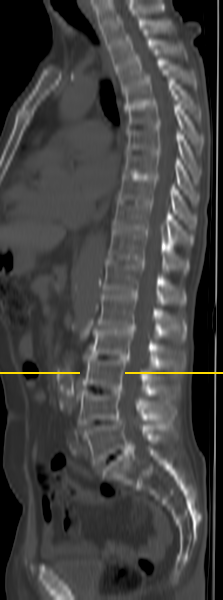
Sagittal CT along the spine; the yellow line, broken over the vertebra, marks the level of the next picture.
The slice is at L3.
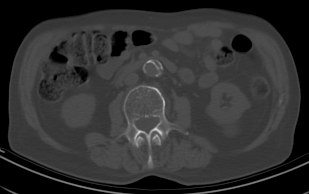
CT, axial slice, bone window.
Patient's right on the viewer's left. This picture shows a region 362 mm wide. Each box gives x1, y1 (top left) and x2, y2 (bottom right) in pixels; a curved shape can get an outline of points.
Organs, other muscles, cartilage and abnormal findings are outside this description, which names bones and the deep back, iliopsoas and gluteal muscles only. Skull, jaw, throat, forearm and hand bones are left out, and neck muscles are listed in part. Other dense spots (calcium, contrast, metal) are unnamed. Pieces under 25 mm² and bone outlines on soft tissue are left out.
[{"structure": "part of L2", "location": "x1=152 y1=135 x2=160 y2=144 and x1=136 y1=137 x2=142 y2=145 and x1=148 y1=156 x2=152 y2=167"}, {"structure": "L3 vertebra", "location": "x1=120 y1=86 x2=182 y2=145"}, {"structure": "left deep back muscles", "location": "x1=156 y1=138 x2=207 y2=170"}, {"structure": "right deep back muscles", "location": "x1=93 y1=144 x2=145 y2=172"}, {"structure": "left psoas", "location": "x1=173 y1=97 x2=189 y2=127"}, {"structure": "right psoas", "location": "x1=109 y1=98 x2=122 y2=134"}]